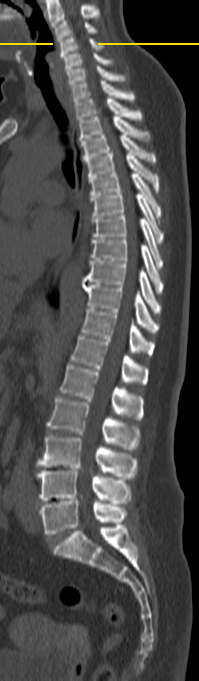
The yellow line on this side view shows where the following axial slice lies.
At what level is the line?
The slice is at C4.
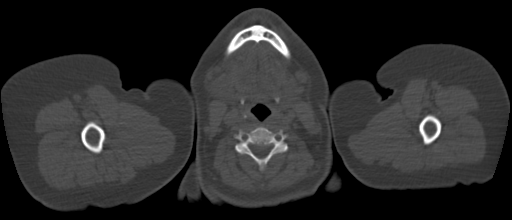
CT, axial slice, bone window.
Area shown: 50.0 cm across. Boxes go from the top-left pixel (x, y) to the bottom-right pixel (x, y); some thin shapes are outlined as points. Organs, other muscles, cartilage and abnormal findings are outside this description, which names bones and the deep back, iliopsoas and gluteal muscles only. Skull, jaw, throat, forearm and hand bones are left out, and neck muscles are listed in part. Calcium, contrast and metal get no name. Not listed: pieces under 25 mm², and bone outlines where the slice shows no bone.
The C4 vertebra is at (234, 128) to (287, 171). Left humerus: (419, 115) to (440, 145). Right humerus at (81, 121) to (105, 153).